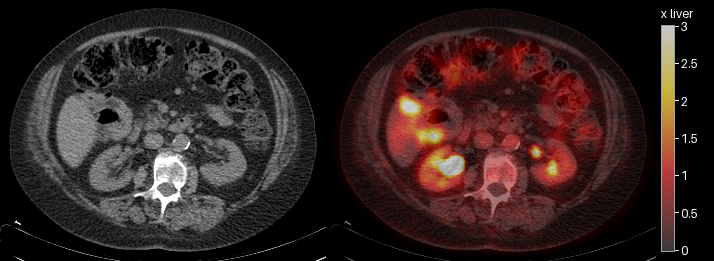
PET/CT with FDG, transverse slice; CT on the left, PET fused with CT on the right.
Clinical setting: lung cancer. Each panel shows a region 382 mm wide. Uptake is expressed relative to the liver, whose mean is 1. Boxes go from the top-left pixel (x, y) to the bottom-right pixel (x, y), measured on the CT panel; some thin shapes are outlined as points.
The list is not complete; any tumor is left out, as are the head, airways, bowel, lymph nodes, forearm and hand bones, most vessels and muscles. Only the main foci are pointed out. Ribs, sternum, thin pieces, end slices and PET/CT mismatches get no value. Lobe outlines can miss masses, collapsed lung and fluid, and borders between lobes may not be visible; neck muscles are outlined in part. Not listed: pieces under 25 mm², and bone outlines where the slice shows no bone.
The slice passes through the abdomen.
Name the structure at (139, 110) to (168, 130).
Pancreas, mean uptake 0.5 times the liver's.
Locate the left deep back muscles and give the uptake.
At (166, 204) to (219, 230); mean uptake 0.4 times the liver's.
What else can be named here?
Aorta: (171, 133) to (189, 150); mean uptake 0.9 times the liver's
Right psoas: (134, 167) to (145, 185)
Right deep back muscles: (103, 201) to (157, 223); mean uptake 0.4 times the liver's
Left psoas: (188, 169) to (195, 192)
Inferior vena cava: (144, 132) to (162, 148); mean uptake 0.8 times the liver's
Left kidney: (201, 138) to (246, 184); mean uptake 1.2 times the liver's
Right kidney: (89, 145) to (133, 190); mean uptake 1.4 times the liver's
Vertebra: outline (166, 157) (183, 165) (185, 179) (179, 189) (166, 181) (155, 187) (164, 197) (178, 193) (176, 200) (170, 200) (165, 205) (161, 215) (162, 202) (159, 198) (134, 195) (152, 187) (155, 160); mean uptake 0.8 times the liver's
Liver: (56, 96) to (96, 167); mean uptake on this slice 0.9 times the whole liver's mean outside the focus
On PET there is increased uptake at (202, 149) to (209, 156) and (218, 163) to (225, 173), in or next to the left kidney (brightest of these: peak over 3 x liver, where the scale ends). Increased uptake in or close to the right kidney lies at (101, 156) to (134, 176); peak over 3 x liver, where the scale ends.
Focal uptake in the liver, at (71, 99) to (89, 114): peak over 3 x liver, where the scale ends.
Further areas of uptake in the abdomen or pelvis: (89, 130) to (110, 142); peak over 3 x liver, where the scale ends.